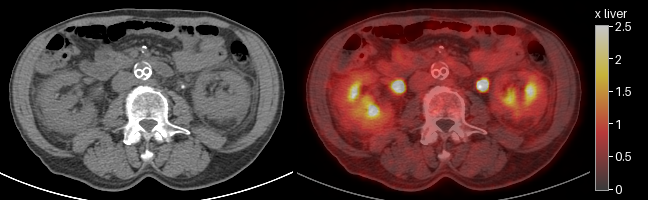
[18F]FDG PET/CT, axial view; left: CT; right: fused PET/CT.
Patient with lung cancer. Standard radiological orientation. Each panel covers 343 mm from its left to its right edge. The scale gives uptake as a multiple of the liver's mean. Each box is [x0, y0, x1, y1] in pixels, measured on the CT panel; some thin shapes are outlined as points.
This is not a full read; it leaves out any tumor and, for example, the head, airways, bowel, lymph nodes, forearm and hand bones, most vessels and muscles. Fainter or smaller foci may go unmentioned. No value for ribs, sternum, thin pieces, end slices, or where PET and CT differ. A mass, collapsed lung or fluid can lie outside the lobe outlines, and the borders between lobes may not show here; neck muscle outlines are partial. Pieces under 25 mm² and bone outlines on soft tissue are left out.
Abdominal level.
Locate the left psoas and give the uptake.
At [172, 94, 190, 124]; mean uptake 0.4 times the liver's.
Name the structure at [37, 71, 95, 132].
Right kidney, mean uptake 1.1 times the liver's.
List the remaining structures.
Right deep back muscles: [86, 140, 140, 177]; mean uptake 0.4 times the liver's
Inferior vena cava: [112, 71, 134, 91]; mean uptake 0.7 times the liver's
Left kidney: [192, 70, 248, 115]; mean uptake 1.2 times the liver's
Left deep back muscles: [155, 137, 206, 175]; mean uptake 0.4 times the liver's
Right psoas: [104, 97, 121, 127]; mean uptake 0.5 times the liver's
Aorta: [133, 63, 152, 79]; mean uptake 0.8 times the liver's
Vertebrae (parts of two levels): [122, 87, 189, 144] and [132, 133, 139, 142] and [155, 133, 161, 140] and [142, 151, 151, 158]; mean uptake 0.7 times the liver's
Pancreas: [108, 51, 129, 67]
On PET there is increased uptake at [180, 79, 191, 91] and [229, 86, 236, 96], in or next to the left kidney (brightest of these: peak above 2.5 times the liver's mean, the top of the scale). On PET there is increased uptake at [53, 86, 60, 98] and [71, 104, 81, 116], in or next to the right kidney (brightest of these: peak above 2.5 times the liver's mean, the top of the scale).
There is also increased uptake at [95, 80, 107, 92] (peak above 2.5 times the liver's mean, the top of the scale).